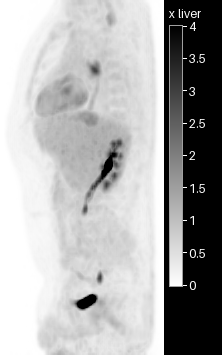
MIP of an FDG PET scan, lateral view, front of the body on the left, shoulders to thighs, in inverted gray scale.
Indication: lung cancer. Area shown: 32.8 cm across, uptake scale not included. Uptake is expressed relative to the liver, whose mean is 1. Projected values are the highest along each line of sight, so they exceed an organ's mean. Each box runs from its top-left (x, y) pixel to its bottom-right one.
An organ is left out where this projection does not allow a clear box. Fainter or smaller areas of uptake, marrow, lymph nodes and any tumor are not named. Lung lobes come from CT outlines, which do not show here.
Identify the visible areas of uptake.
| Structure | Location | Uptake |
|---|---|---|
| heart | (34, 64) to (97, 118) | peak uptake 2.1 times the liver's mean |
| liver | (32, 107) to (132, 200) | projected value about 1.1 x the liver's mean |
| urinary bladder | (66, 292) to (104, 310) | peak above 4 times the liver's mean, the top of the scale |
| kidney region | (93, 134) to (129, 198) | peak above 4 times the liver's mean, the top of the scale |
There is a focus of increased uptake at the level of the chest (peak uptake 2.9 times the liver's mean), at (90, 59) to (101, 78). A focus of increased uptake lies at the level of the lower neck or upper chest, at (106, 14) to (112, 25); peak uptake 1.6 times the liver's mean.
Further increased uptake at (96, 272) to (102, 283) and (82, 204) to (87, 213) (brightest of these: peak uptake 3.0 times the liver's mean) lies outside the named organs, though on this projection it may overlap them.